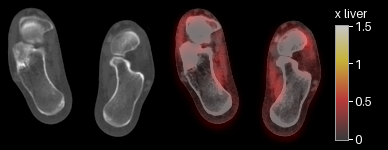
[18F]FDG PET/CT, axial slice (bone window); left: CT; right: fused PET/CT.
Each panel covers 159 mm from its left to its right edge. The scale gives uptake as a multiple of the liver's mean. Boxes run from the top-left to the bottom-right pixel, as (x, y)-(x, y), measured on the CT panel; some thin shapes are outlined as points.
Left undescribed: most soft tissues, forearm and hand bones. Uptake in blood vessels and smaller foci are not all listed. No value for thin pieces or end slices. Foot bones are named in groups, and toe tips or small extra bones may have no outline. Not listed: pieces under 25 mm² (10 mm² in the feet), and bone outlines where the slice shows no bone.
Ankle or foot level.
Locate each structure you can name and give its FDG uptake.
| Structure | Location | Uptake |
|---|---|---|
| left tarsal bones | (103, 28)-(144, 126) | mean uptake 0.1 times the liver's |
| right tarsal bones | (13, 15)-(64, 115) | mean uptake 0.1 times the liver's |